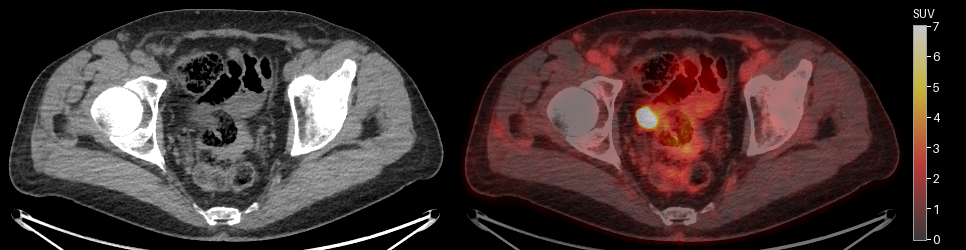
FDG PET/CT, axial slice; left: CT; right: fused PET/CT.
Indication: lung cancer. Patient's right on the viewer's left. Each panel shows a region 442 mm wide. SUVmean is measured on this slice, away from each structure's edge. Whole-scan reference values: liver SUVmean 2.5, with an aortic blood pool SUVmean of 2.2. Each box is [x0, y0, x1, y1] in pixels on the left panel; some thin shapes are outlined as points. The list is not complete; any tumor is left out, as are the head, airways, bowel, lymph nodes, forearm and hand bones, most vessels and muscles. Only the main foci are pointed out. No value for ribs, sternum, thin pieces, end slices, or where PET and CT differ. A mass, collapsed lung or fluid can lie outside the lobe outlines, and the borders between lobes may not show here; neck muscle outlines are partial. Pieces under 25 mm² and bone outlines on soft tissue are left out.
Pelvis.
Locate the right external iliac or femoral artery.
At [131, 50, 143, 63].
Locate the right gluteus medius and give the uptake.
At [39, 82, 66, 142]; SUVmean 0.7.
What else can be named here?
Left gluteus minimus: [340, 65, 372, 139]; SUVmean 0.9
Right iliopsoas: [100, 50, 138, 77]; SUVmean 0.7
Right hip bone around the acetabulum: [111, 77, 165, 166]; SUVmean 0.9
Right external iliac or femoral vein: [143, 58, 159, 73]
Right gluteus minimus: outline 72,97 75,98 75,110 79,119 96,136 65,126 62,117
Right femur: [92, 87, 142, 135]; SUVmean 0.3
Left iliopsoas: [306, 46, 352, 77]; SUVmean 0.8
Sacrum: [198, 208, 239, 224] and [246, 204, 256, 212]; SUVmean 0.5
Left external iliac artery: [300, 50, 314, 64]
Left gluteus maximus: outline 406,139 409,139 409,145 405,152 374,175 327,194 285,217 271,221 256,218 268,197 303,168 340,154; SUVmean 0.7
Left ilium and acetabulum: [289, 59, 355, 154]; SUVmean 1.0
Right gluteus maximus: outline 43,143 113,157 152,174 187,203 193,212 193,220 182,220 115,188 43,170 36,158 37,149; SUVmean 0.7
Left external iliac or femoral vein: [284, 60, 300, 79]
Left gluteus medius: [357, 65, 409, 147]; SUVmean 0.7
There is increased uptake at [180, 106, 202, 128] (peak above SUV 7, the top of the scale).